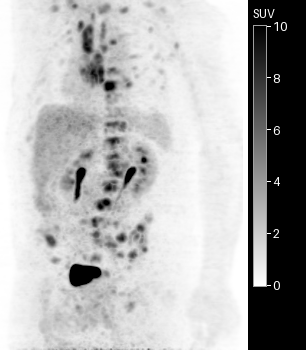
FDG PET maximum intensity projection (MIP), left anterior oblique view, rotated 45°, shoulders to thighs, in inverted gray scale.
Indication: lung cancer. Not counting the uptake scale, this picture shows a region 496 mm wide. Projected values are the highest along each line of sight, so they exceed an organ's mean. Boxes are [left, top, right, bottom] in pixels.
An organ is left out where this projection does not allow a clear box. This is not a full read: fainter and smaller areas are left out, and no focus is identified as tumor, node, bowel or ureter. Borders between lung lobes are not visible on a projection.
The liver is at [29, 104, 112, 198], projected value about SUV 3.2. The spleen is at [131, 106, 173, 156], projected value about SUV 2.0. The left kidney is at [120, 139, 159, 203], peak above SUV 10, the top of the scale. The right kidney is at [55, 140, 102, 201], peak above SUV 10, the top of the scale. Urinary bladder [63, 262, 110, 293]: peak above SUV 10, the top of the scale.
Increased uptake in the chest, near the midline covers [76, 20, 120, 99] (peak above SUV 10, the top of the scale). Focal uptake over the spine, at [93, 197, 114, 212]: peak above SUV 10, the top of the scale. Focal uptake over the spine, at [100, 179, 119, 194]: peak above SUV 10, the top of the scale. A focus of increased uptake lies over the spine, at [103, 136, 125, 150]; peak SUV 9.6 in this picture. There is a focus of increased uptake over the spine (peak SUV 9.3 in this picture), at [105, 152, 129, 179]. Focal uptake over the sacrum, at [114, 232, 127, 243]: peak SUV 9.1 in this picture.